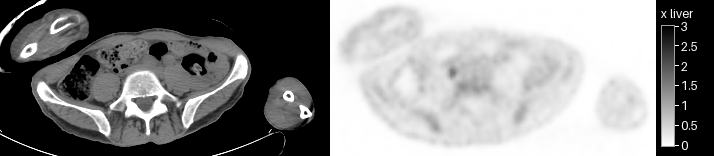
PET/CT with FDG, axial view; left: CT; right: PET, darker meaning more uptake.
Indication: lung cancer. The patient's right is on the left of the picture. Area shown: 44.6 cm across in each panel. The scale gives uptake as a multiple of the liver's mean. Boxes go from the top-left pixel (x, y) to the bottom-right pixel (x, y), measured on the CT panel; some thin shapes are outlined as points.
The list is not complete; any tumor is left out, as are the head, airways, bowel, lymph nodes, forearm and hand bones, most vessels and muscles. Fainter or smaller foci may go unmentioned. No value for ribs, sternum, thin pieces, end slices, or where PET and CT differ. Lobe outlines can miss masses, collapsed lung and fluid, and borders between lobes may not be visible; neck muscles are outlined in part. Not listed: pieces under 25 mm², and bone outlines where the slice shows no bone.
The slice passes through the pelvis.
Left iliac artery: (158, 66) to (164, 70). Left iliac vein at (149, 66) to (160, 76). Left deep back muscles, (153, 115) to (181, 141), mean uptake 0.4 times the liver's. The right deep back muscles are at (112, 117) to (143, 144), mean uptake 0.4 times the liver's. Left gluteus medius, outline (235, 81) (238, 81) (238, 86) (222, 104) (200, 118) (195, 117) (197, 109) (204, 101), mean uptake 0.3 times the liver's. Right gluteus medius, (50, 104) to (96, 129), mean uptake 0.4 times the liver's. Left psoas (161, 64) to (189, 92): mean uptake 0.3 times the liver's. Left iliacus: (191, 88) to (210, 97). The right psoas is at (91, 74) to (119, 100), mean uptake 0.4 times the liver's. Right iliacus at (64, 97) to (94, 108). Left ilium outline (240, 55) (246, 62) (245, 75) (206, 97) (197, 106) (191, 123) (185, 127) (182, 116) (186, 103) (221, 86) (232, 73): mean uptake 0.7 times the liver's. The right ilium is at outline (40, 82) (43, 82) (55, 96) (67, 103) (100, 111) (108, 122) (109, 134) (101, 132) (95, 121) (86, 113) (74, 107) (42, 99) (37, 91), mean uptake 0.8 times the liver's. Vertebra, outline (144, 71) (151, 73) (161, 87) (175, 98) (174, 100) (159, 98) (154, 94) (129, 99) (143, 113) (150, 113) (157, 101) (164, 110) (148, 120) (148, 133) (146, 121) (137, 115) (128, 115) (126, 105) (120, 110) (110, 107) (121, 96) (127, 78) (134, 73), mean uptake 1.0 times the liver's.